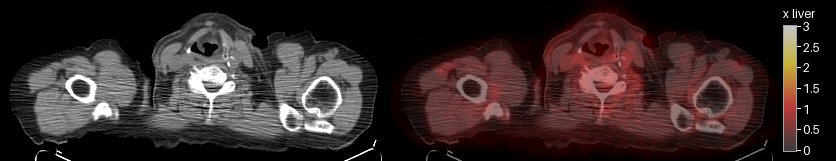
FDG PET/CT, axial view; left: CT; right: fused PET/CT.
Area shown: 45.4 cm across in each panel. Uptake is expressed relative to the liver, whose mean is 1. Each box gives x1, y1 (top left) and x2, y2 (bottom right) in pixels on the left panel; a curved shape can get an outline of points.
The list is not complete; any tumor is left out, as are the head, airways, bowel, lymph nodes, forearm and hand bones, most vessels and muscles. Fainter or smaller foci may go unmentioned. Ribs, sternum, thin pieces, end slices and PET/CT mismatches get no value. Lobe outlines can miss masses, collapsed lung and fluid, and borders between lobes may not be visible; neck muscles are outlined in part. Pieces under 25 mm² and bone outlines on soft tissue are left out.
The slice passes through the middle of the neck.
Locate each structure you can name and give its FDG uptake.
The left deep back muscles (part) are at x1=218 y1=98 x2=233 y2=118, mean uptake 0.5 times the liver's. Right deep back muscles (part) at x1=184 y1=103 x2=197 y2=113. Left clavicle, x1=281 y1=105 x2=302 y2=129, mean uptake 0.2 times the liver's. The left humerus is at x1=302 y1=76 x2=340 y2=117, mean uptake 0.2 times the liver's. Right humerus, x1=65 y1=74 x2=95 y2=102, mean uptake 0.2 times the liver's. Left scapula, x1=302 y1=113 x2=332 y2=131, mean uptake 0.3 times the liver's. The right scapula is at x1=94 y1=103 x2=110 y2=117. Cervical vertebrae (parts of two levels), x1=189 y1=66 x2=225 y2=86 and x1=192 y1=80 x2=215 y2=112 and x1=220 y1=82 x2=234 y2=91, mean uptake 0.6 times the liver's.